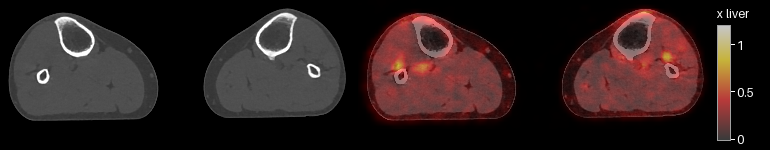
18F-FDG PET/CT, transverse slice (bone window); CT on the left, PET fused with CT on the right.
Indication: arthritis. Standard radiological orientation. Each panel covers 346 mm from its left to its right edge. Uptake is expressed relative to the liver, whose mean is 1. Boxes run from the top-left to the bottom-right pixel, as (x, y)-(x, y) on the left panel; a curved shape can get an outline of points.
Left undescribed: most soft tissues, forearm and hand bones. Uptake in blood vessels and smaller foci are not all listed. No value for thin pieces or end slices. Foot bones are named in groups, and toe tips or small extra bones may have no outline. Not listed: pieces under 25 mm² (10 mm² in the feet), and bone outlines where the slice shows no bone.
Lower legs.
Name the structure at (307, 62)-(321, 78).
Left fibula.
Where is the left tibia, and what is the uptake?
At (256, 12)-(296, 58); mean uptake 0.1 times the liver's.
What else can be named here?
Right tibia: (55, 15)-(95, 57); mean uptake 0.1 times the liver's
Right fibula: (36, 69)-(49, 83)